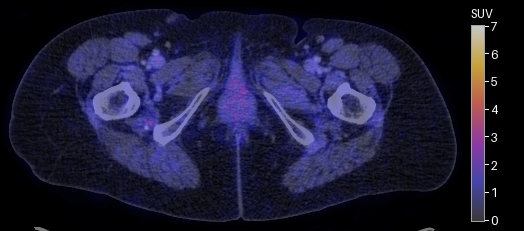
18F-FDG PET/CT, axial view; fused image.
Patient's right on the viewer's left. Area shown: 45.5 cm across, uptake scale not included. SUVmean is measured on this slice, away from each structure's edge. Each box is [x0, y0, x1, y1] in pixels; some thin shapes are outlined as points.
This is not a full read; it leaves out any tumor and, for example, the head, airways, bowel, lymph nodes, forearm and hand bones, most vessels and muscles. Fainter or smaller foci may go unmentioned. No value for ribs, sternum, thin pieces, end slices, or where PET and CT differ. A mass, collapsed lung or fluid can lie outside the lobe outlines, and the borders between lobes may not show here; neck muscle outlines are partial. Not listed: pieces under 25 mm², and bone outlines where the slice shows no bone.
Pelvis.
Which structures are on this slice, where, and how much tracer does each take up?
Left gluteus maximus [287, 132, 376, 190]: SUVmean 0.7. Right gluteus maximus, [100, 129, 196, 185], SUVmean 0.9. Left iliopsoas at [325, 74, 341, 88]. Right iliopsoas [126, 68, 142, 85]: SUVmean 1.0. Left inferior pubic (ischiopubic) ramus and ischium outline 263,91 272,95 294,122 312,134 313,141 309,145 300,144 291,134: SUVmean 0.8. Right inferior pubic (ischiopubic) ramus and ischium, outline 205,88 209,88 207,93 176,136 166,144 156,141 154,128 178,117, SUVmean 1.0. Left femur, [327, 83, 375, 123], SUVmean 0.7. Right femur, [93, 82, 140, 119], SUVmean 0.9.